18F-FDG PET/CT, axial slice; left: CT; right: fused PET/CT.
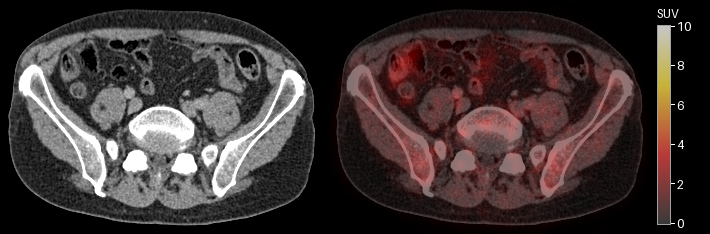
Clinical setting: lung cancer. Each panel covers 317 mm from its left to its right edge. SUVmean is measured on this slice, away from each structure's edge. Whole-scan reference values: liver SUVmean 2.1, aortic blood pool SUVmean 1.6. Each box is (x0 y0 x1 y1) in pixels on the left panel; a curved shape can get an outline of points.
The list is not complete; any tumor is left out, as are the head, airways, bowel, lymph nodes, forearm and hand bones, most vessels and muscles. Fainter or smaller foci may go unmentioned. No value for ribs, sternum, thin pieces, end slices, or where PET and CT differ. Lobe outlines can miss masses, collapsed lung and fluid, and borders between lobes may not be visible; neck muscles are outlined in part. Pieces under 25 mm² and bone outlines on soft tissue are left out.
Pelvis.
Left iliac artery: (195 96 206 107). Right iliac artery at (124 87 134 98). The left iliac vein is at (181 101 197 117). Right iliac vein: (129 98 141 112). Left paraspinal muscles (164 178 208 207): mean SUV 0.8. Right paraspinal muscles (109 170 154 204): mean SUV 0.8. The right gluteus maximus is at (69 174 83 187). The left gluteus medius is at outline 298,104 300,112 291,135 275,157 260,169 241,175 242,164 250,151, mean SUV 0.9. The right gluteus medius is at outline 27,99 37,104 69,142 77,156 77,167 62,160 41,140 27,110, mean SUV 0.9. Left psoas muscle (201 93 237 130): mean SUV 1.2. The left iliacus muscle is at outline 273,85 277,87 274,97 262,121 238,137 227,138 230,131 245,124 255,115. Right psoas muscle (93 88 125 124): mean SUV 1.0. Right iliacus muscle: outline 52,91 86,122 89,129 79,126 61,112 53,100. The left iliac bone is at outline 284,70 295,71 300,76 302,93 291,109 246,151 235,171 234,184 219,197 213,190 212,179 222,150 230,141 251,133 266,118, mean SUV 1.5. Right iliac bone outline 32,64 41,68 49,95 64,117 97,139 105,164 105,180 100,187 105,195 96,194 92,182 82,175 78,153 64,131 31,95 19,89 19,78: mean SUV 1.5. Sacrum: (201 145 217 166) and (107 141 117 158) and (179 153 194 164) and (129 151 143 160). The vertebra is at (129 107 192 140) and (132 159 146 169) and (172 161 188 172), mean SUV 1.5.